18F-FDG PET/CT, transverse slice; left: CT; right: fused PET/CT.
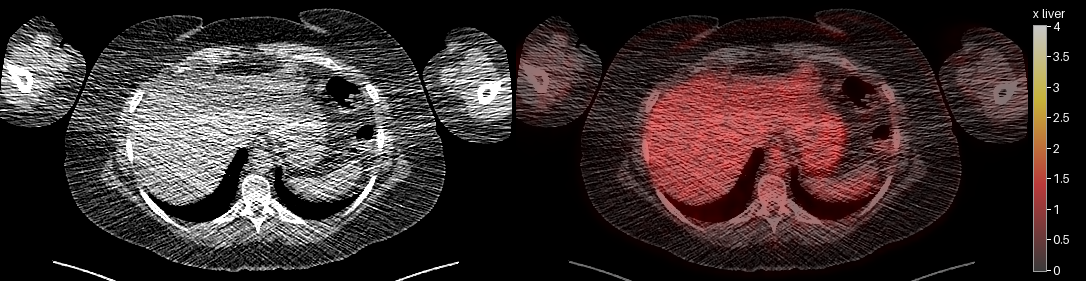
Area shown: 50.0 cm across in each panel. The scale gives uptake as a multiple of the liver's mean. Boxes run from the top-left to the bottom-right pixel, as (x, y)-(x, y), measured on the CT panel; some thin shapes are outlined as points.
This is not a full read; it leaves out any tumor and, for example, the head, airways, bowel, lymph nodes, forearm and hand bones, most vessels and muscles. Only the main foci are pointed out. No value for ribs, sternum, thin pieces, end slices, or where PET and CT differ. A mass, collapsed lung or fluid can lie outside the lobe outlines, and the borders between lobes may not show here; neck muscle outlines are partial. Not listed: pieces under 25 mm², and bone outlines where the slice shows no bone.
Level of the lung bases and upper abdomen.
Structures:
Liver: (132, 69)-(300, 202); mean uptake on this slice 1.1 times the whole liver's mean
Lower lobe of the left lung: outline (276, 166) (283, 169) (289, 188) (305, 198) (335, 201) (355, 193) (358, 195) (335, 214) (324, 218) (301, 217) (285, 206) (276, 191); about 0.3 x liver
Lower lobe of the right lung: outline (239, 149) (248, 150) (248, 159) (238, 173) (234, 197) (223, 214) (205, 221) (181, 220) (159, 208) (150, 197) (154, 195) (172, 204) (192, 203) (203, 198) (218, 185); about 0.4 x liver
Spleen: (292, 161)-(361, 197); about 0.7 x liver
Stomach with its contents: (285, 107)-(324, 166); about 1.1 x liver
Aorta: (252, 151)-(272, 170); about 1.0 x liver
IVC: (232, 133)-(251, 148); about 1.1 x liver
Left paraspinal muscles: (261, 219)-(307, 241); about 0.3 x liver
Right paraspinal muscles: (209, 221)-(253, 243); about 0.3 x liver
Left humerus: (477, 81)-(501, 104); about 0.2 x liver
Right humerus: (7, 63)-(33, 93); about 0.4 x liver
Vertebrae (parts of two levels): (240, 174)-(274, 215) and (251, 218)-(263, 230); about 0.9 x liver
Right ribs: (131, 91)-(140, 109) and (126, 139)-(133, 160) and (140, 190)-(179, 226) and (213, 202)-(242, 223)
Left ribs: (326, 59)-(339, 69) and (366, 84)-(377, 101) and (378, 127)-(384, 149) and (346, 176)-(376, 212) and (271, 199)-(306, 223)